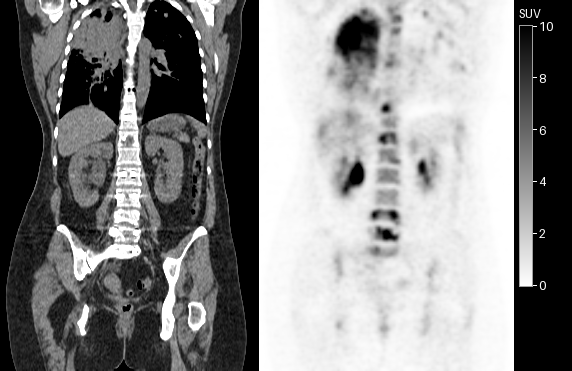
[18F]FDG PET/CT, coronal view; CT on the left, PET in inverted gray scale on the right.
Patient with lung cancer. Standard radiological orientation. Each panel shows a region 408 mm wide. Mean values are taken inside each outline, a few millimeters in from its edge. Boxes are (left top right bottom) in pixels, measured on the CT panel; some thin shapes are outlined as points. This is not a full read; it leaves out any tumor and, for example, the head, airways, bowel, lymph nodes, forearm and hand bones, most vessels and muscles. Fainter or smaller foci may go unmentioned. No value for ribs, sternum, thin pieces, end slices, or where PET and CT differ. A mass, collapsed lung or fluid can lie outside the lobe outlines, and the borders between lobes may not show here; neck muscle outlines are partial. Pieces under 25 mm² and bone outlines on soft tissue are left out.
The plane lies in the back part of the trunk.
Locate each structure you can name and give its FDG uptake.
Left kidney, (145 133 182 201), SUVmean 2.5. The right kidney is at (68 142 112 207), SUVmean 4.6. The liver is at (58 105 114 156), SUVmean 2.4. Left lower lobe (143 51 205 123): SUVmean 0.8. The right lower lobe is at outline 71,51 78,58 79,65 76,59 68,67 67,76 73,79 80,75 76,85 81,92 86,94 91,103 98,96 96,94 101,97 109,96 115,103 119,99 117,123 105,111 94,104 79,104 65,111 59,117 63,81 65,80 and (110 64 121 93), SUVmean 1.3. Left upper lobe (143 0 198 55): SUVmean 1.0. Pancreas at (178 133 189 141). Spleen, (192 122 205 136), SUVmean 2.5. Stomach (147 114 185 130): SUVmean 1.0. Aorta, (136 39 151 108), SUVmean 1.5. Pulmonary artery at (159 54 165 63). Left gluteus maximus at (190 352 196 364) and (209 300 211 304). The right gluteus maximus is at (34 266 62 370), SUVmean 0.6. Left gluteus medius, (185 236 211 301), SUVmean 0.7. Right gluteus medius (47 230 71 282): SUVmean 0.6. Left gluteus minimus: (182 266 183 273). Left psoas (142 176 158 233): SUVmean 0.9. The left iliacus is at (168 238 187 256). Right psoas, (96 178 114 228), SUVmean 0.8. Right iliacus: (73 234 81 244). The left ilium and ischium are at outline 198,227 203,227 205,233 199,235 189,245 179,262 177,278 173,283 173,304 170,309 170,314 173,317 173,327 170,336 164,340 160,336 162,331 162,305 170,287 164,273 163,262 167,257 177,259 190,241 194,230, SUVmean 1.9. Right ilium, outline 58,225 64,225 69,230 73,243 77,247 81,247 81,250 85,253 86,251 85,261 90,271 85,273 80,280 76,278 74,273 74,259 70,242 57,229, SUVmean 2.3. Right hip bone: (77 304 88 334). The sacrum is at (86 244 140 269), SUVmean 3.0 outside the focus. Right clavicle at (78 0 87 5). The left femur is at (188 302 205 331), SUVmean 0.5. Left humerus at (206 0 219 5). Right humerus (39 0 62 14): SUVmean 0.6. Left scapula (187 0 213 25) and (215 54 217 70): SUVmean 1.6. The right scapula is at (48 9 62 21) and (70 0 76 8), SUVmean 1.2. Vertebrae (parts of 15 levels) (121 0 130 14) and (137 0 142 12) and (127 13 142 25) and (129 26 142 38) and (127 37 138 50) and (127 49 134 61) and (125 75 131 83) and (124 86 133 98) and (121 99 135 115) and (119 114 136 128) and (118 131 138 145) and (117 148 140 164) and (117 167 140 184) and (115 189 139 207) and (113 210 138 224) and (109 225 138 241): SUVmean 4.1 away from the foci. Right ribs at (112 2 118 6) and (82 9 90 18) and (73 21 79 29) and (68 34 71 40) and (65 47 69 53) and (62 60 65 68) and (60 75 62 81) and (58 88 61 96) and (56 103 58 113) and (54 127 56 136) and (54 156 55 164). Left ribs at (171 2 180 10) and (187 15 191 21) and (195 30 199 38) and (199 49 202 57) and (201 64 205 72) and (203 81 205 87) and (203 94 205 102) and (206 114 208 123) and (207 141 210 147) and (207 167 209 173).
On PET there is increased uptake at (158 159 172 186) and (171 159 175 166), in or next to the left kidney (brightest of these: peak above SUV 10, the top of the scale). On PET there is increased uptake at (77 156 105 196), in or next to the right kidney (peak above SUV 10, the top of the scale).
Increased uptake in the chest, right of the midline, next to the right lower lobe covers (74 7 126 93) (peak above SUV 10, the top of the scale). There is a focus of increased uptake in the spine (peak above SUV 10, the top of the scale), at (115 227 139 241). There is a focus of increased uptake at the edge of the spine (peak above SUV 10, the top of the scale), at (111 210 139 224). There is a focus of increased uptake at the edge of the spine (peak above SUV 10, the top of the scale), at (120 101 132 113). There is a focus of increased uptake over the spine (peak SUV 9.6 in this picture), at (118 131 137 143). There is a focus of increased uptake at the edge of the spine (peak SUV 6.4 in this picture), at (129 6 142 21). At the edge of a vertebra, degenerative change or muscle can take up FDG; infection, inflammation or a tumor can look the same.
There is also increased uptake at (87 112 94 125) and (61 131 63 134) (brightest of these: peak SUV 4.9 in this picture).